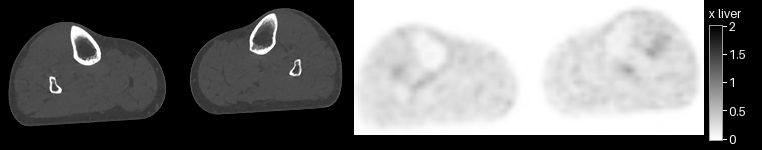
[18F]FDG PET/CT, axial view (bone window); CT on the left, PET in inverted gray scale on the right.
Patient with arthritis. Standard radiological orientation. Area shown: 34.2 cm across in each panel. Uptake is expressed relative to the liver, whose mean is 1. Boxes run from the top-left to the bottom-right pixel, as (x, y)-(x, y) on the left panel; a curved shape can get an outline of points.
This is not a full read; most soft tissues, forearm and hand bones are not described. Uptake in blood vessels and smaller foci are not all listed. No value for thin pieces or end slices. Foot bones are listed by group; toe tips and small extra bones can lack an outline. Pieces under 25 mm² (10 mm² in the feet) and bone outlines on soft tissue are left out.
Lower legs.
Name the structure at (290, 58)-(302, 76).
Left fibula.
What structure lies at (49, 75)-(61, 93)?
Right fibula.
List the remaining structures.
Right tibia: (69, 24)-(100, 65); mean uptake 0.2 times the liver's
Left tibia: (249, 12)-(277, 54); mean uptake 0.1 times the liver's